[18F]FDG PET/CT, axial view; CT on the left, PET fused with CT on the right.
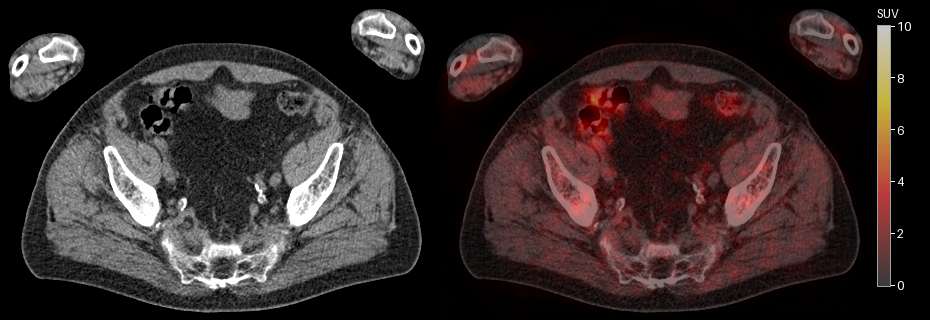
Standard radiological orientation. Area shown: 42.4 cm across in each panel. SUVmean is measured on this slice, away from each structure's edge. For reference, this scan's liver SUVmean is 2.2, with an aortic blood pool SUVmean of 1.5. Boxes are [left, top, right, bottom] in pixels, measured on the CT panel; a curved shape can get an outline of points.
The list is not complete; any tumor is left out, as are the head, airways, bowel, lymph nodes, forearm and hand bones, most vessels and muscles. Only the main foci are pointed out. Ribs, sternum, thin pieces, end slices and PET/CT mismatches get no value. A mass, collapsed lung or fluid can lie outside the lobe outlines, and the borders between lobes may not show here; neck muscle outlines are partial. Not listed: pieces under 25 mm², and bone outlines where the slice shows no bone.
The slice passes through the pelvis.
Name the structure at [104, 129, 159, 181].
Right iliopsoas, SUVmean 1.5.
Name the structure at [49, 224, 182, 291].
Right gluteus maximus, SUVmean 0.9.
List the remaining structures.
Sacrum: [169, 241, 276, 288]; SUVmean 0.9
Right gluteus medius: outline 66,150 77,153 79,188 132,234 108,226 64,223 55,215 49,194 50,173; SUVmean 0.9
Right ilium: [104, 146, 159, 226] and [163, 239, 169, 248]; SUVmean 1.9
Left iliac artery: [255, 178, 265, 191]
Left iliopsoas: [283, 122, 340, 183]; SUVmean 1.2
Right iliac artery: [154, 138, 166, 152]
Left ilium: [287, 142, 342, 225]; SUVmean 1.8
Left gluteus minimus: outline 355,142 366,147 359,177 333,208 320,212 320,207 340,180 347,149; SUVmean 1.1
Left gluteus maximus: [269, 227, 385, 288]; SUVmean 1.1
Right iliac vein: [163, 159, 176, 181]
Right gluteus minimus: outline 84,144 91,144 97,150 103,177 128,217 107,205 84,185 81,174; SUVmean 0.9
Left iliac vein: [269, 172, 280, 186]
Left gluteus medius: [311, 146, 390, 234]; SUVmean 1.1
Further areas of uptake in the abdomen or pelvis: [151, 94, 161, 104]; peak SUV 5.5 in this picture.